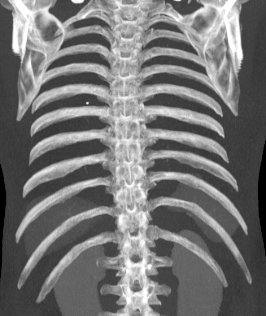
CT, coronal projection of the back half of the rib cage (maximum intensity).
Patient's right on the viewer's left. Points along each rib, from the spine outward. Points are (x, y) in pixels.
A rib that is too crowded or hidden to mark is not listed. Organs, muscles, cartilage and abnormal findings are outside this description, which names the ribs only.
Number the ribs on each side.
Right 1st rib: (81, 10)
Left 1st rib: (160, 9) (179, 16)
Right 2nd rib: (78, 20)
Left 2nd rib: (159, 18)
Right 3rd rib: (99, 29) (78, 31)
Left 3rd rib: (157, 33) (178, 37)
Right 4th rib: (97, 48) (77, 49) (55, 57)
Left 4th rib: (155, 51) (176, 53) (196, 59)
Right 5th rib: (96, 68) (75, 68) (54, 72)
Left 5th rib: (154, 68) (175, 70) (195, 75)
Right 6th rib: (95, 90) (74, 89) (54, 94)
Left 6th rib: (154, 89) (174, 89) (195, 95)
Right 7th rib: (96, 111) (75, 112) (55, 116)
Left 7th rib: (154, 111) (175, 112) (197, 118)
Right 8th rib: (98, 134) (77, 136) (56, 140)
Left 8th rib: (156, 134) (177, 136) (198, 141)
Right 9th rib: (99, 158) (78, 162) (58, 170)
Left 9th rib: (157, 155) (178, 156) (199, 162)
Right 10th rib: (100, 181) (80, 186) (60, 196)
Left 10th rib: (158, 176) (179, 177) (201, 184)
Right 11th rib: (103, 210) (83, 216) (63, 227)
Left 11th rib: (161, 201) (181, 203) (203, 215)
Right 12th rib: (106, 237) (85, 245) (65, 261)
Left 12th rib: (164, 234) (185, 242) (207, 258)